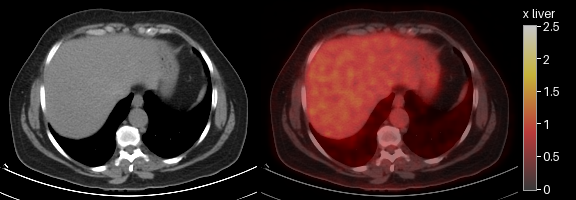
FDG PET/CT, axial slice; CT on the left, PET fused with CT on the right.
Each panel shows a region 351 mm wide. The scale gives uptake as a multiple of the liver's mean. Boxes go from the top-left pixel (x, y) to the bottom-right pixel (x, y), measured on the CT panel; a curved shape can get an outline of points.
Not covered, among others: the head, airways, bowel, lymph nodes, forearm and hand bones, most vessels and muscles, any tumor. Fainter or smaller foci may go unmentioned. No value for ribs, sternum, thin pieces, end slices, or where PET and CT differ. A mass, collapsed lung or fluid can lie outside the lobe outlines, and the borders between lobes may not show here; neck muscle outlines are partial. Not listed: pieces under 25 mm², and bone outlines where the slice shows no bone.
Lower chest and upper abdomen.
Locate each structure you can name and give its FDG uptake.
Structures:
Liver: (45, 35) to (159, 137); here 0.9 times the whole liver's mean
Lower lobe of the left lung: (142, 80) to (211, 157); about 0.3 x liver
Lower lobe of the right lung: outline (129, 94) (133, 95) (132, 99) (127, 113) (115, 129) (112, 154) (100, 165) (90, 166) (74, 159) (60, 146) (51, 133) (50, 128) (63, 138) (72, 140) (89, 138) (100, 131) (116, 105); about 0.4 x liver
Upper lobe of the left lung: (204, 61) to (208, 70)
Stomach with its contents: (154, 43) to (178, 94)
Aorta: (128, 109) to (147, 126); about 0.7 x liver
IVC: (114, 85) to (129, 100)
Left paraspinal muscles: (134, 159) to (157, 171); about 0.3 x liver
Right paraspinal muscles: (107, 161) to (128, 177); about 0.3 x liver
Vertebrae (parts of three levels): (117, 126) to (137, 139) and (120, 137) to (138, 146) and (115, 150) to (148, 164) and (129, 165) to (132, 170)
Right ribs: (46, 44) to (58, 63) and (41, 88) to (44, 109) and (48, 133) to (68, 158) and (91, 167) to (105, 170)
Left ribs: (201, 51) to (212, 71) and (212, 89) to (216, 108) and (198, 124) to (209, 143) and (163, 156) to (181, 163)